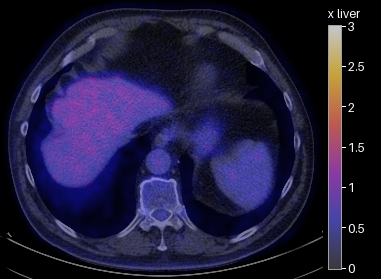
[18F]FDG PET/CT, transverse slice; fused image.
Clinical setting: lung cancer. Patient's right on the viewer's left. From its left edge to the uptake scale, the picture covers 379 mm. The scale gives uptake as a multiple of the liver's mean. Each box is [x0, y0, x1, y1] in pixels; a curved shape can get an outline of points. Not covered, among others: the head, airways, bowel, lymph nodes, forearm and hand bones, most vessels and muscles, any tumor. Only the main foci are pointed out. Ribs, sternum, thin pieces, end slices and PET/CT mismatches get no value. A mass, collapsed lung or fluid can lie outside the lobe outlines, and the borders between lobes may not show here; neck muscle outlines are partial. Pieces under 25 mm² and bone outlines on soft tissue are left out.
Level of the lung bases and upper abdomen.
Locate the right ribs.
At [31, 86, 39, 102] and [21, 122, 27, 136] and [26, 165, 34, 186] and [119, 211, 140, 236] and [56, 220, 76, 237].
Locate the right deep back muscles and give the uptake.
At [108, 232, 156, 253]; mean uptake 0.2 times the liver's.
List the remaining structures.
Liver: [44, 78, 167, 178]; mean uptake on this slice 0.9 times the whole liver's mean
Left lower lobe: outline 273,84 284,100 293,132 293,161 289,175 275,204 257,223 230,234 206,232 188,215 183,200 181,158 186,156 191,160 190,196 201,205 228,217 244,215 262,206 276,187 281,132 273,108 266,101 247,94 256,88; mean uptake 0.2 times the liver's
Myocardium: [201, 73, 214, 86]
Right lower lobe: outline 41,93 44,93 43,110 49,129 41,138 38,150 49,177 62,187 88,187 104,172 119,149 147,135 149,148 136,167 132,187 134,210 125,227 117,232 102,237 78,232 57,218 42,198 27,157 28,126; mean uptake 0.2 times the liver's
Inferior vena cava: [118, 128, 132, 142]
Left ribs: [257, 63, 264, 67] and [284, 93, 291, 110] and [294, 134, 299, 147] and [281, 177, 292, 197] and [180, 209, 194, 228] and [231, 227, 256, 242]
Left upper lobe: [247, 64, 272, 86]
Right middle lobe: [41, 65, 70, 92]
Aorta: [145, 149, 171, 174]; mean uptake 0.7 times the liver's
Stomach: [192, 126, 216, 152]
Vertebrae (parts of two levels): [140, 178, 181, 230] and [158, 239, 165, 250]; mean uptake 0.5 times the liver's
Left deep back muscles: [167, 231, 214, 252]; mean uptake 0.2 times the liver's
Spleen: [210, 139, 269, 205]; mean uptake 0.6 times the liver's